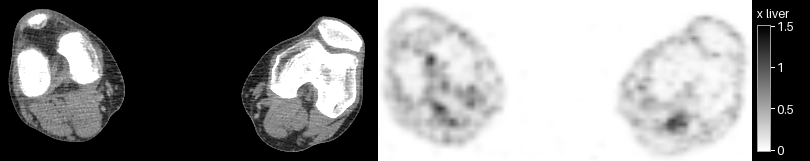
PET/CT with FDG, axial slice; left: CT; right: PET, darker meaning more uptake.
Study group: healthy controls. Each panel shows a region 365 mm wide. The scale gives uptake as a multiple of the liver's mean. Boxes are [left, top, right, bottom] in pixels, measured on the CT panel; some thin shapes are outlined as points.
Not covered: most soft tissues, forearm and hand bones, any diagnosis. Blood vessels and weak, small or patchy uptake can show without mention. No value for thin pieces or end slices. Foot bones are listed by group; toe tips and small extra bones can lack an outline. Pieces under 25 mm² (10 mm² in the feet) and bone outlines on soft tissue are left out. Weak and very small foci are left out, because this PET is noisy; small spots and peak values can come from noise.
At or near the knees.
On this slice:
- Left femur: [270, 39, 357, 117]; mean uptake 0.1 times the liver's
- Right femur: [57, 31, 100, 84] and [17, 48, 51, 97]; mean uptake 0.1 times the liver's
- Left patella: [319, 19, 361, 50]; mean uptake 0.1 times the liver's
- Right patella: [27, 14, 47, 26]